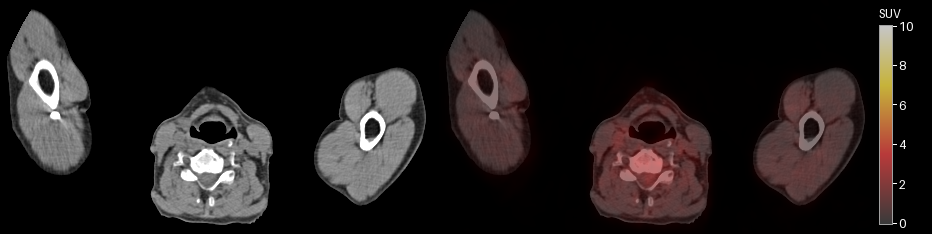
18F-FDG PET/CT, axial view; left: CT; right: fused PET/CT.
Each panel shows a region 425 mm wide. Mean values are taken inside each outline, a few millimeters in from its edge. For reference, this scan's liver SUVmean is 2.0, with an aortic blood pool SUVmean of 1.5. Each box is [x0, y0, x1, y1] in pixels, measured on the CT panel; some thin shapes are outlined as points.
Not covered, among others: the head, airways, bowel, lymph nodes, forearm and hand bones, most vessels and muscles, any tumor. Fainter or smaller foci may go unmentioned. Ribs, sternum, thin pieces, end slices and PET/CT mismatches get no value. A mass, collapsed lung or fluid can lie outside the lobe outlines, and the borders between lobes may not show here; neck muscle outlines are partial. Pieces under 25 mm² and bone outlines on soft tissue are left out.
Level of the middle cervical spine.
Structures:
- Left deep back muscles (part): [221, 195, 230, 203]
- Left humerus: [360, 111, 384, 150]; SUVmean 0.4
- Right humerus: [30, 59, 59, 120]; SUVmean 0.6
- Cervical vertebrae (parts of two levels): [190, 149, 221, 171] and [174, 152, 184, 165] and [230, 153, 237, 166] and [214, 163, 221, 172] and [210, 170, 233, 189] and [181, 172, 195, 180] and [208, 196, 213, 205]; SUVmean 2.3